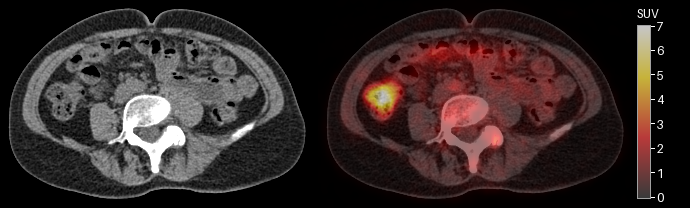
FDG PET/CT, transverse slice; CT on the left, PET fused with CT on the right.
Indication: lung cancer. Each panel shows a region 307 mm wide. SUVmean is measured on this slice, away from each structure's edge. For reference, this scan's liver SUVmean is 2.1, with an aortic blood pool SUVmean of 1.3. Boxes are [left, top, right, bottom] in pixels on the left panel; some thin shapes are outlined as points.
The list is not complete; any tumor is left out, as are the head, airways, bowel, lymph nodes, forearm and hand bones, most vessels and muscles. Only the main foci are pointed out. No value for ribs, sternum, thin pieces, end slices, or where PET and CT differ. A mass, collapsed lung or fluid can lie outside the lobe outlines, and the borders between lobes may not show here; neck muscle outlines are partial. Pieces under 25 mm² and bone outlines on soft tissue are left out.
Lower abdomen, at the iliac crests.
| Structure | Location | Uptake |
|---|---|---|
| left common iliac artery | [138, 83, 147, 89] | - |
| IVC | [115, 87, 128, 99] | - |
| left paraspinal muscles | [164, 140, 214, 179] | mean SUV 0.6 |
| right paraspinal muscles | [94, 149, 148, 183] | mean SUV 0.5 |
| left psoas muscle | [163, 87, 200, 123] | mean SUV 0.7 |
| right psoas muscle | [91, 104, 117, 139] | mean SUV 0.7 |
| left iliac bone | [231, 121, 254, 140] | - |
| vertebrae (parts of two levels) | outline 140,95 163,98 168,103 168,112 159,122 132,126 131,132 148,144 159,144 166,133 179,138 177,143 172,142 160,152 157,171 152,171 151,157 142,146 127,139 109,143 123,131 124,107 and [168, 126, 185, 143] | mean SUV 2.0 |
There is also increased uptake at [50, 85, 76, 109] (peak above the display maximum of SUV 7), outside the named organs.